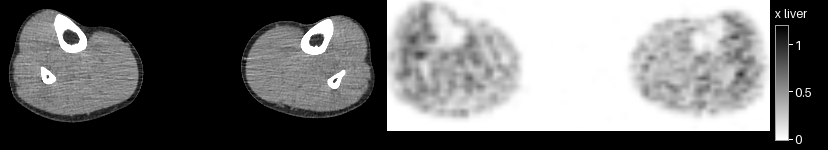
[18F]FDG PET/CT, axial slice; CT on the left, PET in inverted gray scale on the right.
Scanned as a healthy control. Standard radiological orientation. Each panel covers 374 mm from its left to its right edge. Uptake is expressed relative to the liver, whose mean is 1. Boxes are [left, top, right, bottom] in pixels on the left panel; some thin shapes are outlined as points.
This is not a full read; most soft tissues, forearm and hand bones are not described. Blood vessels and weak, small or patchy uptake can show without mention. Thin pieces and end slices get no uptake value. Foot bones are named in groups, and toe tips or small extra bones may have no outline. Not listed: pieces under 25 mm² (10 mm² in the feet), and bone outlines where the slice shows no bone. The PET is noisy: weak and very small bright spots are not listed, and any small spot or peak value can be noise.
The slice passes through the lower legs.
| Structure | Location | Uptake |
|---|---|---|
| left fibula | [328, 70, 344, 88] | - |
| right fibula | [41, 67, 54, 84] | - |
| left tibia | [301, 19, 333, 55] | mean uptake 0.1 times the liver's |
| right tibia | [54, 14, 86, 53] | mean uptake 0.2 times the liver's |